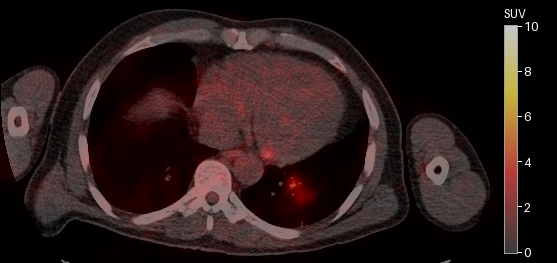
18F-FDG PET/CT, axial view; fused image.
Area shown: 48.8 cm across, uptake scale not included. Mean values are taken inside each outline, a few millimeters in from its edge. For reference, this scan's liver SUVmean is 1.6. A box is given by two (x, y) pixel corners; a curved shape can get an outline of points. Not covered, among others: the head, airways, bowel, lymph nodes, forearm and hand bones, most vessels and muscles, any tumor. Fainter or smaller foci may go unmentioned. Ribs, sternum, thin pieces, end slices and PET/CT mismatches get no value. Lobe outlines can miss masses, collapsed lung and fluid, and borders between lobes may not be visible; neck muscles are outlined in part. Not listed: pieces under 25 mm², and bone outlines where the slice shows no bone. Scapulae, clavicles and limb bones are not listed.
Thoracic level.
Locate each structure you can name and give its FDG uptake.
Liver: (152, 96)-(163, 112). Left lower lobe, (241, 150)-(360, 227), SUVmean 0.5, well below the liver. Right lower lobe, (87, 85)-(217, 212), SUVmean 0.6, well below the liver. Right middle lobe, (100, 43)-(196, 106), SUVmean 0.3, well below the liver. Left upper lobe, (328, 120)-(368, 170), SUVmean 0.2, well below the liver. The myocardium is at outline (321, 77) (331, 80) (344, 97) (344, 113) (336, 132) (316, 152) (294, 161) (280, 161) (266, 155) (254, 130) (255, 111) (284, 88), SUVmean 0.9, below the liver. The right atrium is at (200, 79)-(248, 139), SUVmean 1.3, below the liver. Left ventricle (261, 90)-(336, 149): SUVmean 1.0, below the liver. Right ventricle, (221, 54)-(325, 112), SUVmean 1.2, below the liver. Aorta (232, 154)-(263, 186): SUVmean 1.2, below the liver. Inferior vena cava at (198, 127)-(237, 147). Left deep back muscles, (214, 216)-(260, 243), SUVmean 0.7. Right deep back muscles, (166, 213)-(205, 235), SUVmean 0.5. Sternum at (232, 32)-(252, 48). The vertebrae (parts of two levels) are at (183, 161)-(238, 221) and (207, 216)-(212, 229), SUVmean 1.6. The right ribs are at (124, 37)-(154, 55) and (83, 82)-(99, 118) and (80, 137)-(88, 170) and (91, 188)-(117, 218) and outline (193, 188) (194, 196) (180, 210) (148, 223) (135, 221) (144, 214) (170, 207). Left ribs: (329, 57)-(345, 70) and (363, 91)-(377, 129) and (365, 145)-(373, 176) and (331, 187)-(360, 221) and outline (232, 192) (243, 207) (258, 219) (274, 227) (296, 231) (296, 235) (284, 238) (249, 223) (230, 201).
There is a focus of increased uptake in the left lung field, in or next to the left lower lobe (peak SUV 4.2 in this picture), at (288, 177)-(309, 202).